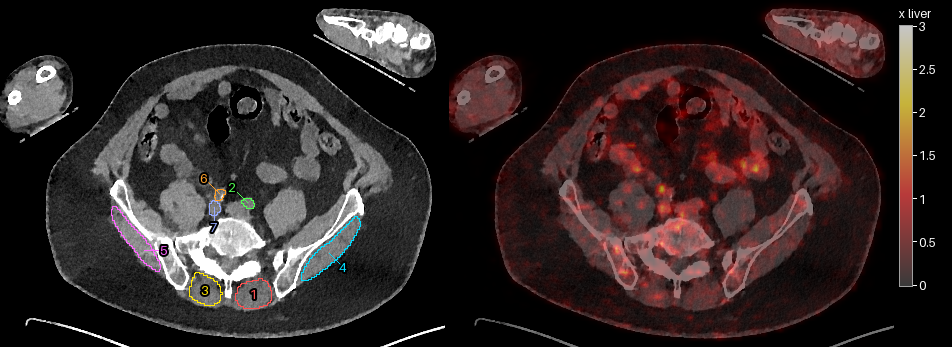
18F-FDG PET/CT, axial view; left: CT; right: fused PET/CT.
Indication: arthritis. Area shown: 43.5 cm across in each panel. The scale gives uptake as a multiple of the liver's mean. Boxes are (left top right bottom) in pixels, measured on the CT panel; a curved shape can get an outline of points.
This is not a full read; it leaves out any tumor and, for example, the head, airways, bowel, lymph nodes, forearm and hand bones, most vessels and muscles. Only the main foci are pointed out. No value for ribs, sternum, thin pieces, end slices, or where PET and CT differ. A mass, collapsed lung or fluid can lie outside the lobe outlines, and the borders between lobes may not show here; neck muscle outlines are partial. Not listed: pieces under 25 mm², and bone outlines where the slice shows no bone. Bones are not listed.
Pelvis.
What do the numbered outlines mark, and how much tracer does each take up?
1: left deep back muscles, mean uptake 0.4 times the liver's
2: left iliac artery
3: right deep back muscles, mean uptake 0.5 times the liver's
4: left gluteus medius, mean uptake 0.3 times the liver's
5: right gluteus medius, mean uptake 0.3 times the liver's
6: right iliac artery
7: right common iliac vein
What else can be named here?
Left iliac vein: (226 201 251 219); mean uptake 0.8 times the liver's
Left psoas: (264 190 303 232); mean uptake 0.2 times the liver's
Left iliacus: outline 340,193 344,193 344,200 333,223 314,239 302,245 289,245 289,241 315,216 325,212; mean uptake 0.3 times the liver's
Right psoas: (163 183 203 228); mean uptake 0.2 times the liver's
Right iliacus: outline 131,195 157,213 170,232 163,234 141,222 132,206; mean uptake 0.3 times the liver's